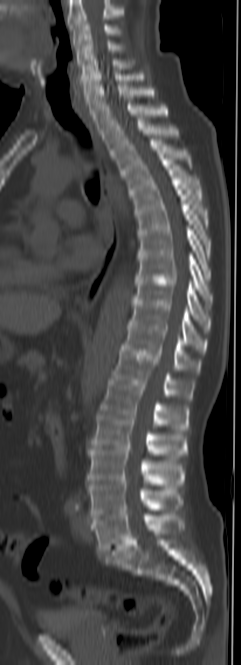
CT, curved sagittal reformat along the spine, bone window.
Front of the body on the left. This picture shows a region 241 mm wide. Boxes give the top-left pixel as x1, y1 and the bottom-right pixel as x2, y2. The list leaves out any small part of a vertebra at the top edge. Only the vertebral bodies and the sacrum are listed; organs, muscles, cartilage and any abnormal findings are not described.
Vertebral levels from the top down:
C2: x1=68 y1=0 x2=87 y2=29 (cut by the top edge)
C3: x1=73 y1=25 x2=90 y2=44
C4: x1=76 y1=45 x2=94 y2=61
C5: x1=82 y1=60 x2=97 y2=79
C6: x1=83 y1=75 x2=101 y2=91
C7: x1=87 y1=90 x2=105 y2=110
T1: x1=95 y1=110 x2=115 y2=130
T2: x1=105 y1=130 x2=127 y2=150
T3: x1=116 y1=148 x2=139 y2=170
T4: x1=126 y1=165 x2=151 y2=191
T5: x1=133 y1=189 x2=160 y2=210
T6: x1=138 y1=208 x2=169 y2=231
T7: x1=140 y1=235 x2=172 y2=254
T8: x1=139 y1=255 x2=176 y2=279
T9: x1=138 y1=280 x2=173 y2=304
T10: x1=132 y1=308 x2=169 y2=329
T11: x1=125 y1=330 x2=163 y2=359
T12: x1=115 y1=355 x2=153 y2=384
L1: x1=103 y1=384 x2=141 y2=414
L2: x1=94 y1=415 x2=132 y2=446
L3: x1=90 y1=450 x2=128 y2=479
L4: x1=90 y1=485 x2=125 y2=514
L5: x1=92 y1=514 x2=128 y2=549
Sacrum and coccyx: x1=106 y1=535 x2=212 y2=654